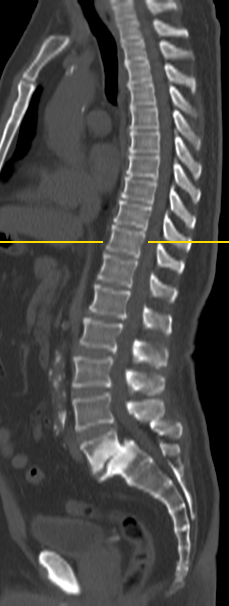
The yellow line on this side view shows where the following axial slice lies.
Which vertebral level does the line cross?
The slice is at T11.
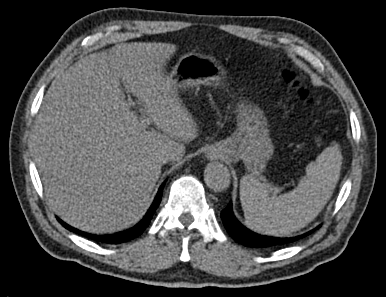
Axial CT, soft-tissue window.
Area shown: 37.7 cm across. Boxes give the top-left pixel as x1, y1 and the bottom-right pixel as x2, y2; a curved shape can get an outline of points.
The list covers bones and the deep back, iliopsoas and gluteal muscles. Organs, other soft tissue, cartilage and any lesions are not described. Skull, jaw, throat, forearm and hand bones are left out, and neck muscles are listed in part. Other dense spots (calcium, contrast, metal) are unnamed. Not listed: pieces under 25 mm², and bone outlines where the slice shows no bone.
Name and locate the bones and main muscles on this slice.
[{"structure": "part of T10", "location": "x1=181 y1=236 x2=188 y2=260"}, {"structure": "T11 vertebra", "location": "x1=164 y1=178 x2=211 y2=240"}, {"structure": "left 8th rib", "location": "x1=350 y1=113 x2=359 y2=141"}, {"structure": "left 9th rib", "location": "x1=334 y1=182 x2=349 y2=214"}, {"structure": "left 10th rib", "location": "x1=255 y1=247 x2=299 y2=261"}, {"structure": "left 11th rib", "location": "x1=207 y1=209 x2=225 y2=240"}, {"structure": "right 8th rib", "location": "x1=32 y1=88 x2=42 y2=115"}, {"structure": "right 9th rib", "location": "x1=30 y1=164 x2=42 y2=197"}, {"structure": "right 10th rib", "location": "x1=72 y1=236 x2=114 y2=254"}, {"structure": "right 11th rib", "location": "x1=150 y1=210 x2=166 y2=233"}, {"structure": "left deep back muscles", "location": "x1=190 y1=238 x2=245 y2=272"}, {"structure": "right deep back muscles", "location": "x1=123 y1=236 x2=180 y2=268"}]